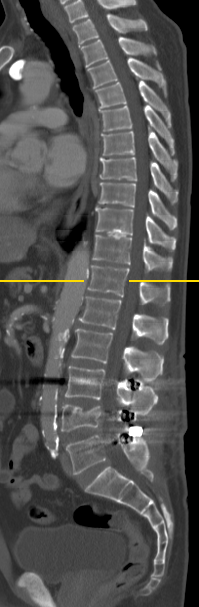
Sagittal CT along the spine; the yellow line, broken over the vertebra, marks the level of the next picture.
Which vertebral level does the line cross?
The slice is at T12.
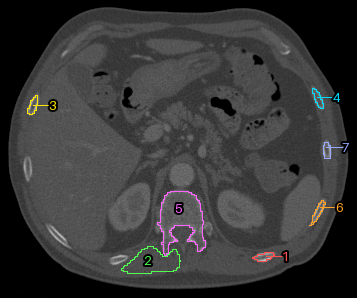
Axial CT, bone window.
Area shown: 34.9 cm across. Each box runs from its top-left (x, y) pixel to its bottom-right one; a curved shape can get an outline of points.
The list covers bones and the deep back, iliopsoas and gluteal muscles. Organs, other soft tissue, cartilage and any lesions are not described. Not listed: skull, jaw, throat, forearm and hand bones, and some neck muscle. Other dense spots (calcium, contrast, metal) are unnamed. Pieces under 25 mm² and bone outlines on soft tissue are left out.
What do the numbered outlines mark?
1: left 11th rib
2: right deep back muscles
3: right 8th rib
4: left 8th rib
5: T12 vertebra
6: left 10th rib
7: left 9th rib
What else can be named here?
Left 12th rib: (205, 223) to (210, 235)
Right 9th rib: (24, 157) to (31, 181)
Right 10th rib: (47, 225) to (71, 248)
Right 11th rib: (110, 256) to (128, 264)
Left deep back muscles: (189, 246) to (251, 273)